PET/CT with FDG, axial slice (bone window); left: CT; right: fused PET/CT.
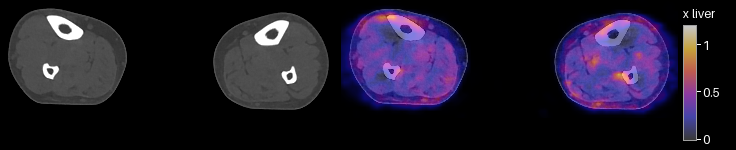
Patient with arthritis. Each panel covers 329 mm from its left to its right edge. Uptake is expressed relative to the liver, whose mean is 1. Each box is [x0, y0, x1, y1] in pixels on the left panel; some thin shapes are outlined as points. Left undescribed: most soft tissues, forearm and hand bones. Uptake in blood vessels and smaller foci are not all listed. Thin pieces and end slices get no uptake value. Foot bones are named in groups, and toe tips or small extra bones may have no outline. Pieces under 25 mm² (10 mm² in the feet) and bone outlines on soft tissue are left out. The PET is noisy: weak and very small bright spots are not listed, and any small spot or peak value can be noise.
Lower legs.
The left fibula is at [282, 66, 298, 83]. The right fibula is at [42, 63, 58, 79]. Left tibia, [254, 18, 288, 47], mean uptake 0.3 times the liver's. The right tibia is at [47, 14, 83, 40], mean uptake 0.4 times the liver's.